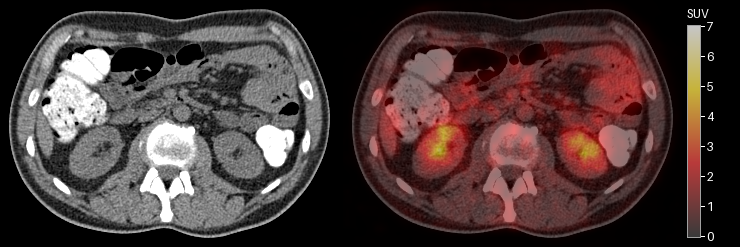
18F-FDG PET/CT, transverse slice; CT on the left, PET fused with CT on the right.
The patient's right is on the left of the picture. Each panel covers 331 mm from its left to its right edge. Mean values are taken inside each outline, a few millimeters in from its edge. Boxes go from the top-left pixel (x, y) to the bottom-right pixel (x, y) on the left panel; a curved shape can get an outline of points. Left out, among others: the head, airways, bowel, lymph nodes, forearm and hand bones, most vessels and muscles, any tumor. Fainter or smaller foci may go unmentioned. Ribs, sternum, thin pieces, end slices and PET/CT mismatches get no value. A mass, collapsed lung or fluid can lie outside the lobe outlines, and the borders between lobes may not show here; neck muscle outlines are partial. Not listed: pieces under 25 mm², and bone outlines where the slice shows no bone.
Abdominal level.
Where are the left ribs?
At (299, 81) to (312, 97) and (302, 130) to (309, 149) and (262, 179) to (280, 192).
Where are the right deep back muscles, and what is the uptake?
At (93, 186) to (158, 221); SUVmean 0.7.
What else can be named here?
Right psoas: (127, 141) to (140, 171); SUVmean 0.8
Aorta: (173, 104) to (190, 120); SUVmean 1.4
Inferior vena cava: (139, 109) to (158, 120)
Left kidney: (213, 132) to (263, 177); SUVmean 2.6
Liver: (36, 115) to (52, 155); SUVmean 1.7
Left deep back muscles: (175, 184) to (238, 225); SUVmean 0.7
Left psoas: (196, 139) to (210, 172)
Vertebrae (parts of two levels): (147, 124) to (194, 166) and (141, 167) to (157, 191) and (181, 170) to (192, 194) and outline (156, 178) (160, 179) (167, 195) (170, 194) (176, 178) (183, 187) (183, 192) (172, 197) (170, 194) (167, 196) (169, 211) (172, 213) (169, 220) (162, 220) (164, 202) (155, 192) (150, 191)
Right ribs: (30, 89) to (38, 104) and (27, 136) to (33, 154) and (54, 178) to (69, 192)
Right kidney: (70, 127) to (121, 177); SUVmean 2.4
Increased uptake in or close to the left kidney lies at (238, 145) to (251, 156); peak SUV 4.8 in this picture. Increased uptake in or close to the right kidney lies at (89, 127) to (105, 156); peak SUV 5.5 in this picture.